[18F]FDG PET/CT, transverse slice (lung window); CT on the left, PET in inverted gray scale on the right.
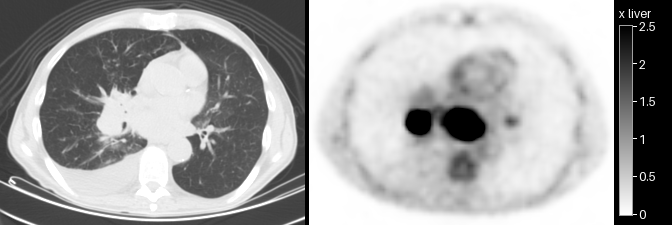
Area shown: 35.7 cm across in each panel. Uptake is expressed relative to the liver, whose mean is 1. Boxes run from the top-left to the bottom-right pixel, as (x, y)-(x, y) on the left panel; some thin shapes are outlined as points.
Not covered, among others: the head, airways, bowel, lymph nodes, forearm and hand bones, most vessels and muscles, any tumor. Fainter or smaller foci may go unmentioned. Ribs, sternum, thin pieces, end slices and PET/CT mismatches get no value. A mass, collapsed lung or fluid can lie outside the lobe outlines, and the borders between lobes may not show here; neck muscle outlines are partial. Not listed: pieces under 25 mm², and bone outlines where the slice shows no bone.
Chest.
| Structure | Location | Uptake |
|---|---|---|
| lower lobe of the left lung | (171, 115)-(266, 197) | about 0.2 x liver |
| lower lobe of the right lung | (39, 96)-(146, 170) | about 0.3 x liver |
| middle lobe of the right lung | (64, 43)-(142, 114) | about 0.3 x liver |
| upper lobe of the left lung | (170, 29)-(268, 123) | about 0.2 x liver |
| upper lobe of the right lung | (79, 28)-(179, 68) and (45, 52)-(74, 108) | about 0.2 x liver |
| left atrium | (143, 97)-(190, 135) | above the display maximum of 2.5 x liver |
| right atrium | (144, 69)-(147, 77) | - |
| aorta | (150, 62)-(179, 92) and (168, 138)-(191, 161) | about 0.8 x liver |
| right ventricular outflow tract where it becomes the main pulmonary artery | (179, 55)-(204, 86) | - |
| left paraspinal muscles | (158, 199)-(187, 211) | - |
| right paraspinal muscles | (117, 197)-(148, 211) | about 0.6 x liver |
| left scapula | (273, 153)-(280, 161) | - |
| right scapula | (22, 144)-(31, 155) | - |
| sternum | (147, 15)-(171, 29) | - |
| vertebrae (parts of two levels) | (137, 150)-(168, 201) and (150, 203)-(155, 210) | about 1.6 x liver |
| right ribs | (48, 50)-(63, 67) and (35, 88)-(44, 105) and (33, 119)-(40, 141) and (46, 161)-(73, 194) | - |
| left ribs | (254, 60)-(266, 81) and (266, 93)-(274, 111) and (262, 127)-(270, 150) and outline (254, 168) (257, 168) (257, 173) (250, 184) (237, 197) (228, 202) (235, 196) (236, 191) | - |
There is a focus of increased uptake in the chest, right of the midline, next to the lower lobe of the right lung and the middle lobe of the right lung (peak above the display maximum of 2.5 x liver), at (96, 105)-(138, 137). A focus of increased uptake lies in the left lung field, in or next to the upper lobe of the left lung, at (197, 118)-(206, 124); up to 1.8 x liver.